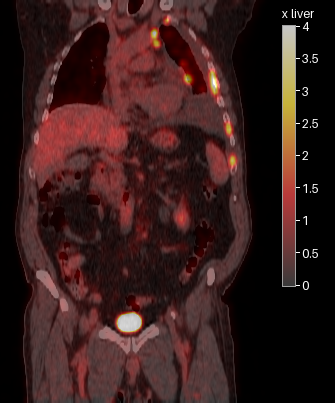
[18F]FDG PET/CT, coronal reformat; PET fused with CT.
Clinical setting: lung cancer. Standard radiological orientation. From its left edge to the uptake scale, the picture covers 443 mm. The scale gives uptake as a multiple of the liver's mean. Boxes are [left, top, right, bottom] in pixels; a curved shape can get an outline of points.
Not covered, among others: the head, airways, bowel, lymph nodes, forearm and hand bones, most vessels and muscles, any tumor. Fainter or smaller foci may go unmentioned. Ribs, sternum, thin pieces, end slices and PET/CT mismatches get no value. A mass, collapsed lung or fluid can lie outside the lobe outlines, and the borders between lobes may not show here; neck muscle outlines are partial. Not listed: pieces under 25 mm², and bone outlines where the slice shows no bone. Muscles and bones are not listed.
The plane lies in the middle of the trunk.
[{"structure": "left adrenal gland", "location": "[159, 175, 165, 180]"}, {"structure": "urinary bladder", "location": "[115, 316, 140, 333]", "uptake": "peak above 4 times the liver's mean, the top of the scale"}, {"structure": "gallbladder", "location": "[68, 156, 85, 168]"}, {"structure": "left kidney", "location": "[173, 200, 189, 230]"}, {"structure": "liver", "location": "[34, 103, 130, 186]", "uptake": "mean uptake on this slice 1.0 times the whole liver's mean"}, {"structure": "right middle lobe", "location": "[51, 75, 105, 108]", "uptake": "mean uptake 0.4 times the liver's"}, {"structure": "right upper lobe", "location": "[58, 22, 107, 77]", "uptake": "mean uptake 0.3 times the liver's"}, {"structure": "pancreas", "location": "[106, 172, 124, 202]", "uptake": "mean uptake 0.7 times the liver's"}, {"structure": "spleen", "location": "[205, 144, 228, 186]", "uptake": "mean uptake 0.8 times the liver's"}, {"structure": "stomach", "location": "[149, 131, 179, 152]", "uptake": "mean uptake 0.8 times the liver's"}, {"structure": "left thyroid lobe", "location": "[139, 0, 152, 15]"}, {"structure": "right thyroid lobe", "location": "[118, 0, 127, 11]"}, {"structure": "myocardium", "location": "outline 156,81 174,81 175,84 181,87 183,96 180,108 174,112 174,115 169,115 168,118 149,118 148,115 145,115 144,109 148,109 149,112 164,112 165,109 170,109 174,105 175,97 173,91 167,90 166,86 155,86", "uptake": "mean uptake 0.6 times the liver's"}, {"structure": "left atrium", "location": "[133, 87, 151, 108]"}, {"structure": "right atrium", "location": "[104, 84, 130, 108]", "uptake": "mean uptake 0.7 times the liver's"}, {"structure": "left ventricle", "location": "[145, 87, 174, 111]", "uptake": "mean uptake 0.7 times the liver's"}, {"structure": "aorta", "location": "[117, 31, 151, 61] and [122, 72, 127, 77]", "uptake": "mean uptake 0.8 times the liver's"}, {"structure": "left external iliac or femoral artery", "location": "[167, 306, 180, 324]"}, {"structure": "right external iliac or femoral artery", "location": "[89, 309, 94, 315]"}, {"structure": "left external iliac or femoral vein", "location": "[165, 312, 178, 343]"}, {"structure": "right external iliac or femoral vein", "location": "[88, 312, 97, 327]"}, {"structure": "inferior vena cava", "location": "[114, 109, 127, 121]"}, {"structure": "portal and splenic vein", "location": "[98, 150, 121, 171] and [166, 162, 173, 168]"}, {"structure": "pulmonary artery", "location": "[128, 53, 152, 71]", "uptake": "mean uptake 0.8 times the liver's"}]
There is a focus of increased uptake in the chest, left of the midline, next to the aorta (peak above 4 times the liver's mean, the top of the scale), at [151, 28, 159, 46]. A focus of increased uptake lies in the chest, left of the midline, at [208, 72, 218, 96]; peak above 4 times the liver's mean, the top of the scale. A focus of increased uptake lies in the chest, left of the midline, at [183, 72, 192, 83]; peak uptake 3.8 times the liver's mean. Focal uptake in the lower chest or upper abdomen, left of the midline, next to a left rib, at [226, 122, 231, 133]: peak uptake 3.1 times the liver's mean. A focus of increased uptake lies in the lower neck or upper chest, left of the midline, next to a left rib, at [163, 16, 168, 24]; peak uptake 2.6 times the liver's mean. A focus of increased uptake lies in the left lung field, at [181, 62, 184, 65]; peak uptake 1.6 times the liver's mean.
There is also increased uptake at [230, 156, 235, 165] (peak uptake 3.3 times the liver's mean).